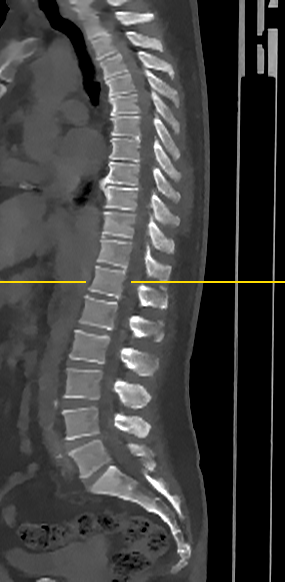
Sagittal CT along the spine; the yellow line, broken over the vertebra, marks the level of the next picture.
The line crosses the T12 vertebral body.
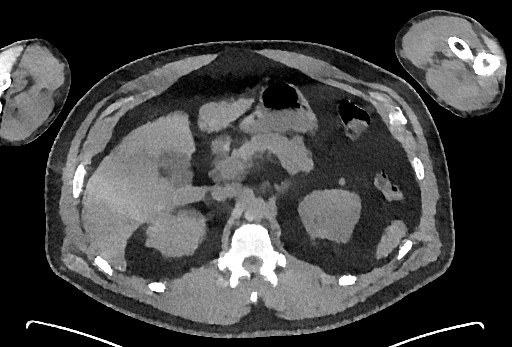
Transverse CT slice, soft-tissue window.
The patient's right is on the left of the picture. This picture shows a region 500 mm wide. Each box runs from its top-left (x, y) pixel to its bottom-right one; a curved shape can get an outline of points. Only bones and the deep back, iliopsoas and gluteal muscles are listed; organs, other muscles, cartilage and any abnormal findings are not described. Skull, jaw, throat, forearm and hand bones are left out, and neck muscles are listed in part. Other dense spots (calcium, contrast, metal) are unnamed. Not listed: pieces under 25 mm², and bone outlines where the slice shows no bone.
Structures:
T12 vertebra: (224, 225) to (277, 287)
Left 9th rib: (412, 157) to (424, 177)
Left 10th rib: (398, 241) to (411, 259)
Left 11th rib: (340, 275) to (356, 285)
Left 12th rib: (279, 255) to (287, 266)
Right 9th rib: (74, 164) to (83, 196)
Right 10th rib: (95, 257) to (111, 274)
Right 11th rib: (149, 283) to (164, 291)
Right 12th rib: (217, 258) to (222, 269)
Left deep back muscles: (261, 272) to (340, 314)
Right deep back muscles: (166, 277) to (248, 320)